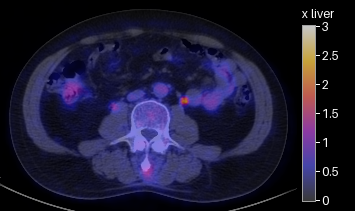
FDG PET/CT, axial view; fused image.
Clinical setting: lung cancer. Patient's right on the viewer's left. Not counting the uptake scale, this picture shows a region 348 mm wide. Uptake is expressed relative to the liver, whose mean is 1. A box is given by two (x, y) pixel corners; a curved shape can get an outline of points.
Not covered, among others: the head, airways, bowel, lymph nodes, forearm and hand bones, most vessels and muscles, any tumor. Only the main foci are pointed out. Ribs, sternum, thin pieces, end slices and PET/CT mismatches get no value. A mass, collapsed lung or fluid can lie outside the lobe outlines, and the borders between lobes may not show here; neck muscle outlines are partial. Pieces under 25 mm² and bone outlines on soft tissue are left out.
Abdominal level.
Aorta: (153, 83)-(168, 97). Inferior vena cava at (128, 89)-(143, 100). Left deep back muscles, (152, 150)-(198, 184), mean uptake 0.4 times the liver's. Right deep back muscles, (94, 147)-(139, 181), mean uptake 0.3 times the liver's. Left psoas, (171, 106)-(196, 143), mean uptake 0.3 times the liver's. Right psoas, (101, 103)-(127, 139), mean uptake 0.4 times the liver's. Vertebrae (parts of two levels) (111, 100)-(182, 153) and (136, 141)-(144, 149) and (152, 143)-(159, 151) and (141, 159)-(149, 170): mean uptake 0.7 times the liver's.